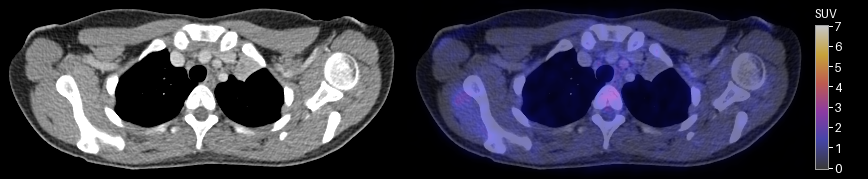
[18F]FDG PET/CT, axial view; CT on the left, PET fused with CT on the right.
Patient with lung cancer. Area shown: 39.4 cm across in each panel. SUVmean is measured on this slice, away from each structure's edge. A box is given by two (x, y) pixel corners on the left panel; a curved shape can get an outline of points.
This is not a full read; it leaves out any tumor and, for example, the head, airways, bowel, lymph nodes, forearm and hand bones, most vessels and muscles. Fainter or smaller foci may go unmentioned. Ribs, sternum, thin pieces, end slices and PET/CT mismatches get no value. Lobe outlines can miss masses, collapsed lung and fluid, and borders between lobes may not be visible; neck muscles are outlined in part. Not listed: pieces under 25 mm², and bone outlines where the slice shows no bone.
Chest.
On this slice:
- Left upper lobe: (216, 69)-(282, 125); SUVmean 0.5
- Right upper lobe: (115, 49)-(196, 125); SUVmean 0.6
- Left deep back muscles: (205, 126)-(235, 148); SUVmean 0.6
- Right deep back muscles: (166, 126)-(195, 148); SUVmean 0.7
- Left clavicle: (220, 31)-(236, 50); SUVmean 1.3
- Right clavicle: (173, 31)-(188, 48)
- Left humerus: (324, 52)-(359, 91); SUVmean 0.6
- Left scapula: outline (324, 79) (343, 93) (326, 108) (338, 113) (340, 120) (331, 138) (322, 143) (327, 111) (314, 112) (305, 100) (319, 89); SUVmean 0.9
- Right scapula: outline (63, 75) (73, 78) (84, 114) (95, 132) (119, 136) (123, 142) (120, 148) (104, 143) (97, 151) (90, 152) (78, 146) (80, 130) (72, 105) (56, 87); SUVmean 1.2
- Sternum: (183, 24)-(225, 40)
- Vertebra: (186, 85)-(215, 108) and outline (186, 116) (193, 117) (197, 122) (204, 122) (211, 116) (216, 117) (216, 121) (202, 136) (199, 147) (197, 147) (196, 131) (186, 121); SUVmean 1.9
- Right ribs: (139, 40)-(164, 59) and (106, 77)-(118, 93) and (106, 108)-(122, 125)
- Left ribs: (243, 45)-(264, 65) and (285, 88)-(292, 104) and (272, 116)-(288, 130)